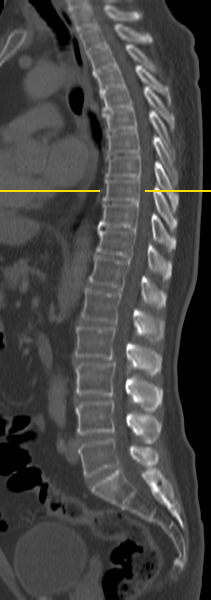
Sagittal CT along the spine; the yellow line, broken over the vertebra, marks the level of the next picture.
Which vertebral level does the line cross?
The line crosses the T9 vertebral body.
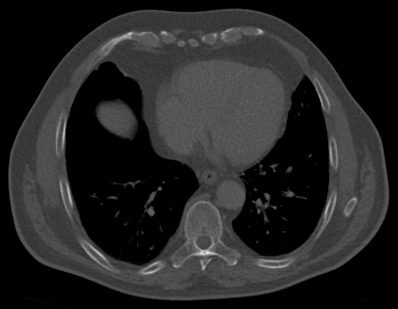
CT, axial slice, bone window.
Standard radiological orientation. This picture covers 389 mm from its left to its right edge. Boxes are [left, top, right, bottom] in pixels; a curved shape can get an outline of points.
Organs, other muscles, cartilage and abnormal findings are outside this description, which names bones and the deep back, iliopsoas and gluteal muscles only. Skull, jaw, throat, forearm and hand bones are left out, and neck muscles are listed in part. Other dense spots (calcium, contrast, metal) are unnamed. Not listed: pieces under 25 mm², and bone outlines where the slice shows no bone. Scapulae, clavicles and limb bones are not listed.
On this slice:
Part of T8: [200, 258, 210, 268]
T9 vertebra: [173, 201, 236, 266]
Left 6th rib: [314, 78, 329, 113]
Left 7th rib: [330, 138, 336, 169]
Left 8th rib: [316, 192, 335, 239]
Left 9th rib: [253, 258, 293, 266]
Right 5th rib: [99, 40, 115, 56]
Right 6th rib: [56, 115, 65, 156]
Right 7th rib: [60, 181, 71, 219]
Right 8th rib: outline 82,240 90,244 118,271 108,270 92,259 83,248
Right 9th rib: [140, 260, 165, 274]
Left deep back muscles: [209, 260, 258, 280]
Right deep back muscles: [157, 260, 198, 282]